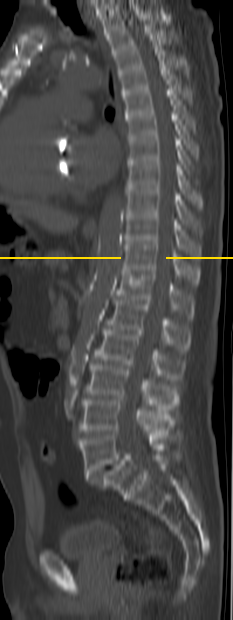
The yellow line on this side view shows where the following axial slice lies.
The slice is at T11.
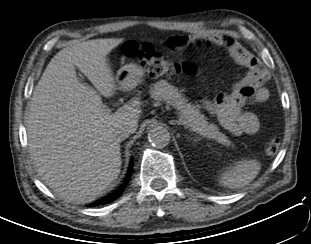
CT, axial slice, soft-tissue window.
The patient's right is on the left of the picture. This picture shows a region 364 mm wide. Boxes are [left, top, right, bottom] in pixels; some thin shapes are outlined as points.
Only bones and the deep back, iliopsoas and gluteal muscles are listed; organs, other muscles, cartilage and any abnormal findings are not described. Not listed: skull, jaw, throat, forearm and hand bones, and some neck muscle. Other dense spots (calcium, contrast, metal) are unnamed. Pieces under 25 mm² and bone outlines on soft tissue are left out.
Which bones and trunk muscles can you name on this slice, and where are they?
[{"structure": "part of T10", "location": "[157, 209, 163, 216]"}, {"structure": "T11 vertebra", "location": "[137, 150, 183, 202]"}, {"structure": "left 8th rib", "location": "[265, 58, 273, 67]"}, {"structure": "left 9th rib", "location": "[282, 92, 288, 109]"}, {"structure": "left 10th rib", "location": "[271, 149, 284, 169]"}, {"structure": "left 11th rib", "location": "[208, 194, 243, 203]"}, {"structure": "right 8th rib", "location": "[25, 79, 32, 97]"}, {"structure": "right 9th rib", "location": "[20, 126, 25, 146]"}, {"structure": "right 10th rib", "location": "[35, 181, 51, 197]"}, {"structure": "right 11th rib", "location": "[82, 201, 121, 215]"}, {"structure": "left deep back muscles", "location": "[164, 197, 213, 219]"}, {"structure": "right deep back muscles", "location": "[111, 199, 155, 223]"}]